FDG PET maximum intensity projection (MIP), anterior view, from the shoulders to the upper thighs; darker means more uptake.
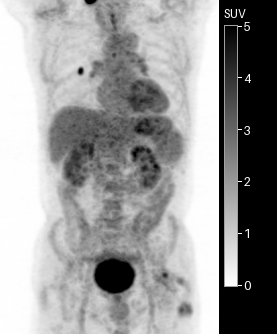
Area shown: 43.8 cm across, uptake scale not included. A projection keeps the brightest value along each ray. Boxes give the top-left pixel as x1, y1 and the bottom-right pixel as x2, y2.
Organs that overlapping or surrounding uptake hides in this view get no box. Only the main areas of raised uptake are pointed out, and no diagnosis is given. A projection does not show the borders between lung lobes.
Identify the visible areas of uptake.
| Structure | Location | Uptake |
|---|---|---|
| heart | x1=93 y1=67 x2=170 y2=117 | peak SUV 4.4 in this picture |
| right kidney | x1=60 y1=140 x2=97 y2=192 | peak SUV 4.5 in this picture |
| left kidney | x1=126 y1=143 x2=162 y2=193 | peak over SUV 5, where the scale ends |
| urinary bladder | x1=92 y1=257 x2=135 y2=295 | peak over SUV 5, where the scale ends |
There is a focus of increased uptake in the lower neck, right of the midline (peak over SUV 5, where the scale ends), at x1=84 y1=0 x2=96 y2=4. A focus of increased uptake lies in the right lung field, in or next to the right lower lobe, at x1=77 y1=67 x2=83 y2=74; peak over SUV 5, where the scale ends.